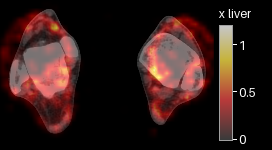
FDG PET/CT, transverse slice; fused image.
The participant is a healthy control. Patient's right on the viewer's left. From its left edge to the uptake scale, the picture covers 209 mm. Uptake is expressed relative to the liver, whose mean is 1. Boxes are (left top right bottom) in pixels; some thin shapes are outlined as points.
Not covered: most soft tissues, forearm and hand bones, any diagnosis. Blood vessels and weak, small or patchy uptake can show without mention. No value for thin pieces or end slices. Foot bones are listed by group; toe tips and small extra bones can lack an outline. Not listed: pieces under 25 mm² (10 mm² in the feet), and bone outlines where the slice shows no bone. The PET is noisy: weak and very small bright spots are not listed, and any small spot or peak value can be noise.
The slice passes through the ankles or feet.
Left fibula (180 65 202 91): mean uptake 0.3 times the liver's. Right fibula, (10 60 28 91), mean uptake 0.1 times the liver's. Left tibia (140 33 199 87): mean uptake 0.2 times the liver's. The right tibia is at (57 36 77 58) and (36 41 45 44). Right tarsal bones, (24 42 68 95), mean uptake 0.2 times the liver's.